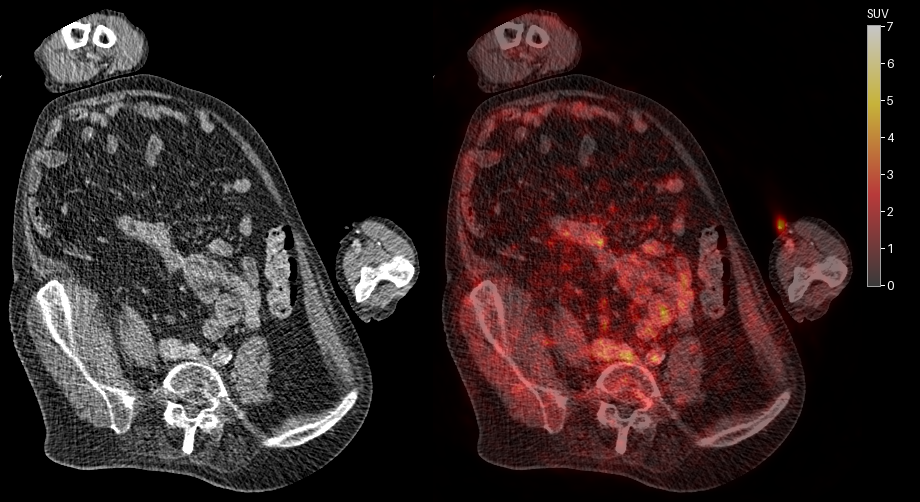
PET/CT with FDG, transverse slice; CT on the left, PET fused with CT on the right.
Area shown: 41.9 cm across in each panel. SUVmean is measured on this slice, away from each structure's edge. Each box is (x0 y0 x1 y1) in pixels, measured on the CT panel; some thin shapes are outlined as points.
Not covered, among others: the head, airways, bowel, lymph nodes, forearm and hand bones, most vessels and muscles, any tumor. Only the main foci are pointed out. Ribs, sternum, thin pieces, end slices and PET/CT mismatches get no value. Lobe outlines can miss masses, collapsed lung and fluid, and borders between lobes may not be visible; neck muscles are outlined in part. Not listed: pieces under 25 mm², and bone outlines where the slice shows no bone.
Pelvis.
Left iliac artery at (214 349 231 363). The right iliac artery is at (188 344 198 354). The left iliac vein is at (186 353 221 368). Right iliac vein, (159 338 184 359), mean SUV 2.9. The left paraspinal muscles are at (197 435 253 471), mean SUV 0.6. The right paraspinal muscles are at (126 420 181 457), mean SUV 0.7. The right gluteus medius is at outline 35,329 45,333 76,374 101,398 108,413 107,423 95,425 69,402 38,355 34,343, mean SUV 1.5. Left psoas muscle, (232 338 268 400), mean SUV 1.1. Right iliopsoas muscle (69 283 153 382): mean SUV 1.2. The left pelvic bone is at outline 352,389 358,392 353,405 321,434 298,445 263,445 263,441 285,430 322,420, mean SUV 0.7. The right pelvic bone is at outline 54,279 67,292 74,342 85,365 102,383 122,387 133,398 127,431 117,432 112,428 105,398 55,342 43,320 37,293, mean SUV 1.4. The left humerus is at (355 255 413 300), mean SUV 0.6. The vertebrae (parts of two levels) are at (154 363 245 443) and (203 427 213 432), mean SUV 1.6.